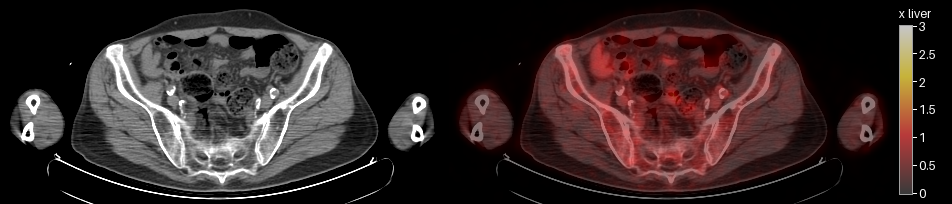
FDG PET/CT, transverse slice; CT on the left, PET fused with CT on the right.
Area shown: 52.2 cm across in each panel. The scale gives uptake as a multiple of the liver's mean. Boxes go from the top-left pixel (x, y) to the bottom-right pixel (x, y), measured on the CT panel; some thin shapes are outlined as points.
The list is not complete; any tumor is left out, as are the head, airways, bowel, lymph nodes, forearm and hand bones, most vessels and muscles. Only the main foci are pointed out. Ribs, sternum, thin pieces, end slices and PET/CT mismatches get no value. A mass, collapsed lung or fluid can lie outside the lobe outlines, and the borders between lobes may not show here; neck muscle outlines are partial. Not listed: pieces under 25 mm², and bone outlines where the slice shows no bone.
Pelvis.
Left iliac artery: (269, 88) to (278, 98). Right iliac artery: (167, 86) to (175, 94). The left iliac vein is at (260, 95) to (271, 108). Right iliac vein: (168, 96) to (177, 105). Right deep back muscles at (199, 175) to (213, 179). Left gluteus maximus outline (333, 128) (338, 129) (340, 134) (328, 149) (298, 160) (268, 177) (260, 175) (296, 143): mean uptake 0.2 times the liver's. Right gluteus maximus outline (111, 130) (123, 134) (168, 162) (185, 179) (181, 181) (169, 177) (120, 154) (106, 139) (107, 132): mean uptake 0.3 times the liver's. Left gluteus medius, outline (341, 68) (348, 79) (350, 101) (346, 114) (288, 140) (287, 134) (297, 118) (332, 92) (335, 74), mean uptake 0.3 times the liver's. Right gluteus medius, outline (94, 81) (100, 84) (110, 100) (142, 120) (151, 130) (153, 139) (141, 139) (105, 122) (95, 111) (91, 99) (90, 91), mean uptake 0.3 times the liver's. Left gluteus minimus, outline (330, 58) (336, 61) (337, 68) (327, 93) (306, 109) (295, 112) (300, 104) (318, 90) (325, 64), mean uptake 0.3 times the liver's. The right gluteus minimus is at outline (104, 65) (109, 67) (116, 87) (138, 106) (144, 115) (109, 95) (104, 81), mean uptake 0.5 times the liver's. The left iliopsoas is at outline (311, 49) (315, 49) (316, 54) (303, 82) (291, 96) (284, 99) (282, 87) (301, 70). The right iliopsoas is at (130, 72) to (162, 103), mean uptake 0.5 times the liver's. Left ilium, outline (323, 44) (330, 46) (331, 53) (323, 65) (317, 90) (290, 112) (278, 147) (267, 163) (261, 164) (257, 146) (266, 123) (264, 115) (299, 89), mean uptake 0.6 times the liver's. Right ilium outline (113, 45) (122, 47) (121, 56) (135, 88) (148, 100) (173, 115) (180, 141) (181, 162) (173, 164) (163, 151) (149, 113) (120, 91) (114, 66) (105, 55) (107, 49): mean uptake 0.8 times the liver's. Sacrum (174, 117) to (265, 182): mean uptake 0.6 times the liver's.